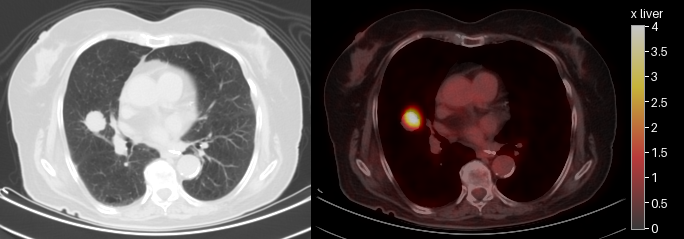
FDG PET/CT, axial view (lung window); CT on the left, PET fused with CT on the right.
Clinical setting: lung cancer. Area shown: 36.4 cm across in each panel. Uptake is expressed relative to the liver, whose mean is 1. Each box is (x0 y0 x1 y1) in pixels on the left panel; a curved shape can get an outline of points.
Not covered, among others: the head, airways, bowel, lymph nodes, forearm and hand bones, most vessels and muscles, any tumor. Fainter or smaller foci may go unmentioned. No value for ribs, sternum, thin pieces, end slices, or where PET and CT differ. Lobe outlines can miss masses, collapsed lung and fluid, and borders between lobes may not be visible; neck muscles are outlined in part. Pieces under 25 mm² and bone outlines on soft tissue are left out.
Chest.
| Structure | Location | Uptake |
|---|---|---|
| left lower lobe | (181 111 256 201) | mean uptake 0.2 times the liver's |
| right lower lobe | (74 143 158 206) | mean uptake 0.2 times the liver's |
| right middle lobe | (63 71 125 157) and (99 126 114 141) | mean uptake 0.2 times the liver's |
| left upper lobe | (145 42 254 137) | mean uptake 0.1 times the liver's |
| right upper lobe | outline 104,39 135,43 151,50 141,57 126,79 102,70 92,70 86,74 79,91 63,110 63,98 77,57 | mean uptake 0.1 times the liver's |
| left atrium | (151 120 176 141) | - |
| aorta | (127 76 157 106) and (177 155 199 177) | mean uptake 0.7 times the liver's |
| main pulmonary artery | (157 72 182 102) | mean uptake 0.7 times the liver's |
| left deep back muscles | (169 203 201 215) | mean uptake 0.3 times the liver's |
| right deep back muscles | (135 204 160 216) | - |
| left scapula | (260 161 275 179) | - |
| right scapula | (42 160 54 174) | - |
| sternum | (145 36 168 46) | - |
| vertebrae (parts of two levels) | (148 162 177 200) and (156 201 170 209) | - |
| right ribs | (75 38 97 56) and (58 100 62 128) and (66 157 78 182) and (141 186 151 203) and (98 205 116 213) | - |
| left ribs | (223 47 242 62) and (248 79 256 95) and (257 110 261 130) and (236 153 257 194) and (178 187 201 205) | - |
There is a focus of increased uptake in the right lung field, in or next to the right middle lobe (peak above 4 times the liver's mean, the top of the scale), at (88 107 107 128).